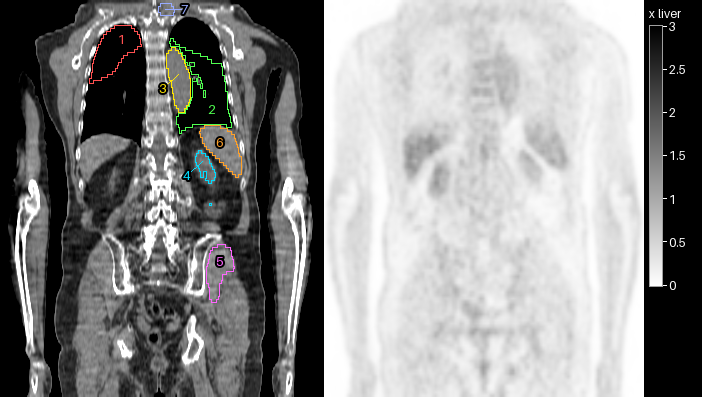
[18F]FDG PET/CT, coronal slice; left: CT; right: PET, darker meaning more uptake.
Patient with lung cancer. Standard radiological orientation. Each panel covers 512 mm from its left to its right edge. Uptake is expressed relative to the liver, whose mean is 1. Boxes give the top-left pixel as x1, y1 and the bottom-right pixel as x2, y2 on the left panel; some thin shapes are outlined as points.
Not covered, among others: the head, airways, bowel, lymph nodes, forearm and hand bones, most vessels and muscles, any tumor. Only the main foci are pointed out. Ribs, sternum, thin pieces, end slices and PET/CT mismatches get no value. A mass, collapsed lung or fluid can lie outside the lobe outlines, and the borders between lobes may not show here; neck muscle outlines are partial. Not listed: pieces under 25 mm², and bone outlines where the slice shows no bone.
The plane lies in the back part of the trunk.
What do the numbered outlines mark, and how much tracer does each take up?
1: upper lobe of the right lung, about 0.3 x liver
2: lower lobe of the left lung, about 0.4 x liver
3: aorta, about 0.8 x liver
4: left kidney, about 0.9 x liver
5: left gluteus medius, about 0.3 x liver
6: spleen, about 0.8 x liver
7: left paraspinal muscles, about 0.5 x liver
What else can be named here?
Right kidney: x1=109 y1=172 x2=115 y2=183
Liver: x1=80 y1=134 x2=129 y2=177; here 1.1 times the whole liver's mean
Lower lobe of the right lung: x1=81 y1=47 x2=144 y2=143; about 0.4 x liver
Upper lobe of the left lung: x1=171 y1=19 x2=221 y2=62; about 0.3 x liver
Right paraspinal muscles: x1=134 y1=3 x2=150 y2=18 and x1=135 y1=222 x2=138 y2=224; about 0.5 x liver
Left gluteus maximus: x1=216 y1=284 x2=248 y2=396; about 0.3 x liver
Right gluteus maximus: x1=74 y1=275 x2=108 y2=396; about 0.4 x liver
Right gluteus medius: x1=88 y1=241 x2=111 y2=299; about 0.4 x liver
Left iliac bone: x1=187 y1=234 x2=219 y2=296; about 0.5 x liver
Left pelvic bone: x1=182 y1=316 x2=203 y2=365; about 0.3 x liver
Right iliac bone: x1=103 y1=234 x2=128 y2=293; about 0.6 x liver
Right ischium: x1=117 y1=341 x2=132 y2=358
Sacrum: x1=124 y1=244 x2=190 y2=290; about 0.4 x liver
Left humerus: x1=282 y1=178 x2=296 y2=212; about 0.2 x liver
Right humerus: x1=24 y1=178 x2=39 y2=212; about 0.3 x liver
Left scapula: outline 226,3 229,3 233,8 226,8 225,12 219,12 216,16 216,21 227,25 229,30 232,31 233,46 236,50 241,50 242,58 234,58 231,34 220,24 216,24 212,15 207,15 206,12 199,12 199,9 219,9 220,6 225,6
Right scapula: outline 102,9 111,9 109,18 105,18 104,21 100,21 99,24 92,28 87,40 82,44 79,68 72,68 72,59 81,52 81,41 85,34 90,30 94,22 99,22 103,18 101,15
Vertebrae (parts of 16 levels): x1=152 y1=0 x2=155 y2=5 and x1=150 y1=9 x2=156 y2=18 and x1=133 y1=16 x2=151 y2=24 and x1=157 y1=16 x2=170 y2=24 and x1=158 y1=31 x2=162 y2=33 and x1=146 y1=31 x2=164 y2=46 and x1=146 y1=47 x2=164 y2=58 and x1=146 y1=59 x2=164 y2=71 and x1=146 y1=72 x2=167 y2=87 and x1=146 y1=88 x2=169 y2=99 and x1=146 y1=100 x2=171 y2=118 and x1=146 y1=116 x2=172 y2=133 and x1=146 y1=138 x2=153 y2=146 and x1=165 y1=138 x2=172 y2=146 and x1=144 y1=153 x2=155 y2=168 and x1=165 y1=153 x2=175 y2=168 and x1=135 y1=169 x2=184 y2=199 and x1=144 y1=191 x2=151 y2=199 and x1=171 y1=191 x2=190 y2=205 and x1=151 y1=200 x2=171 y2=221 and x1=145 y1=209 x2=150 y2=218 and x1=171 y1=213 x2=176 y2=221 and x1=147 y1=219 x2=173 y2=240 and x1=141 y1=228 x2=154 y2=246 and x1=163 y1=228 x2=178 y2=246; about 0.7 x liver
Right ribs: x1=113 y1=16 x2=135 y2=24 and x1=98 y1=25 x2=111 y2=37 and x1=141 y1=28 x2=145 y2=37 and x1=89 y1=47 x2=95 y2=58 and x1=85 y1=69 x2=89 y2=77 and x1=83 y1=84 x2=87 y2=93 and x1=81 y1=100 x2=84 y2=112 and x1=78 y1=122 x2=82 y2=133 and x1=141 y1=138 x2=145 y2=146 and x1=75 y1=147 x2=79 y2=158 and x1=79 y1=181 x2=82 y2=190
Left ribs: x1=172 y1=16 x2=180 y2=24 and x1=211 y1=28 x2=219 y2=37 and x1=165 y1=28 x2=167 y2=37 and x1=220 y1=47 x2=226 y2=55 and x1=223 y1=63 x2=227 y2=71 and x1=226 y1=75 x2=230 y2=87 and x1=228 y1=94 x2=233 y2=105 and x1=233 y1=116 x2=237 y2=127 and x1=174 y1=138 x2=177 y2=146 and x1=240 y1=141 x2=244 y2=152 and x1=241 y1=178 x2=245 y2=187